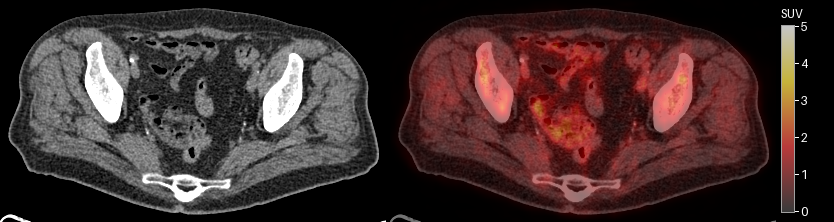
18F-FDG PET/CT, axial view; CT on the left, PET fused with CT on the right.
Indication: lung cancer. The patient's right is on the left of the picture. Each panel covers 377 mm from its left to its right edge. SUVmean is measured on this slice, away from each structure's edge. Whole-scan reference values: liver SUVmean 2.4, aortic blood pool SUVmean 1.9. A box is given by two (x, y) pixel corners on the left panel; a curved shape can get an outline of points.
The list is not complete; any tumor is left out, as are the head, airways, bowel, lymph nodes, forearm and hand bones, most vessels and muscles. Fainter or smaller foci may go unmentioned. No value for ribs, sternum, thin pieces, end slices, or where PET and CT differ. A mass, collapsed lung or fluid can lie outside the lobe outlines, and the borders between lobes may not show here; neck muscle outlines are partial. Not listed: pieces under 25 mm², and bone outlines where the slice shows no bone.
Pelvis.
Anatomy and uptake:
- Left external iliac artery: (252, 68)-(259, 76)
- Right external iliac artery: (130, 54)-(137, 63)
- Left external iliac vein: (246, 75)-(255, 91)
- Right external iliac vein: (130, 64)-(140, 77)
- Left gluteus maximus: (236, 144)-(349, 188); mean SUV 0.6
- Right gluteus maximus: outline (35, 120) (45, 121) (56, 131) (82, 138) (118, 155) (137, 169) (143, 184) (130, 184) (88, 160) (44, 150) (33, 139) (32, 123); mean SUV 0.6
- Left gluteus medius: (283, 71)-(354, 143); mean SUV 0.9
- Right gluteus medius: (32, 58)-(77, 128) and (89, 128)-(103, 137); mean SUV 1.0
- Left gluteus minimus: outline (313, 63) (320, 63) (325, 68) (322, 94) (311, 113) (296, 125) (290, 125) (306, 100); mean SUV 0.8
- Right gluteus minimus: (63, 51)-(97, 116); mean SUV 0.9
- Left iliopsoas muscle: outline (301, 40) (314, 44) (316, 51) (290, 54) (277, 80) (266, 90) (258, 90) (256, 80) (264, 64) (286, 44); mean SUV 1.0
- Right iliopsoas muscle: outline (87, 31) (100, 32) (123, 52) (128, 63) (128, 76) (123, 82) (113, 77) (98, 42) (76, 40) (76, 35); mean SUV 0.9
- Left iliac bone: (263, 54)-(302, 131); mean SUV 1.8
- Right iliac bone: (86, 43)-(122, 122); mean SUV 1.7
- Sacrum: (143, 174)-(229, 200); mean SUV 0.8